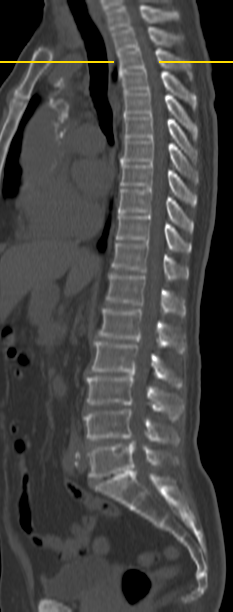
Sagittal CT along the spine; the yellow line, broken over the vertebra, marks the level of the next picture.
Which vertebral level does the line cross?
The line crosses the T3 vertebral body.
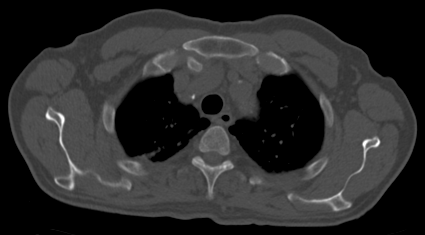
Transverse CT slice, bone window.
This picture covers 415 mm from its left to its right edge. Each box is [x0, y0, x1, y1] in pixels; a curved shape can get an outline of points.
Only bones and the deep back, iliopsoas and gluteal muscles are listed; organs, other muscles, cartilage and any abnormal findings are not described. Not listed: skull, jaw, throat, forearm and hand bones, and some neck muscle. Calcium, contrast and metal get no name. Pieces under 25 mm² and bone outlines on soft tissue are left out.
| Structure | Location |
|---|---|
| T3 vertebra | [199, 126, 229, 154] and outline 193,158 212,167 229,161 234,166 225,169 215,178 212,197 209,197 207,178 200,168 193,165 |
| left 1st rib | [269, 52, 289, 74] |
| left 2nd rib | [319, 95, 332, 126] |
| left 3rd rib | [302, 158, 326, 178] |
| left 4th rib | [251, 177, 260, 183] |
| right 1st rib | [142, 50, 174, 75] |
| right 2nd rib | [102, 104, 114, 132] |
| right 3rd rib | [118, 161, 146, 174] |
| sternum | [184, 35, 257, 59] |
| right clavicle | [186, 56, 201, 71] |
| left scapula | outline 374,136 379,139 379,144 366,152 363,168 349,178 343,190 342,195 350,206 334,210 323,203 288,197 292,192 304,199 320,199 341,190 350,175 361,166 362,142 |
| right scapula | outline 49,107 64,116 62,141 71,160 81,170 92,171 104,181 127,179 130,183 128,189 112,187 83,175 77,178 72,189 55,182 55,178 64,176 69,167 59,143 58,127 45,117 |
| left deep back muscles | [218, 173, 249, 198] |
| right deep back muscles | [169, 169, 204, 195] |